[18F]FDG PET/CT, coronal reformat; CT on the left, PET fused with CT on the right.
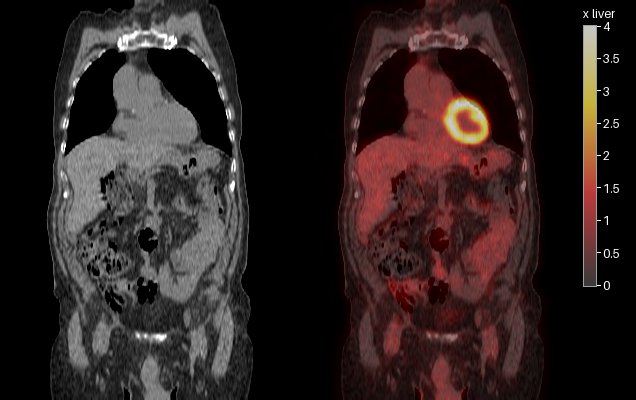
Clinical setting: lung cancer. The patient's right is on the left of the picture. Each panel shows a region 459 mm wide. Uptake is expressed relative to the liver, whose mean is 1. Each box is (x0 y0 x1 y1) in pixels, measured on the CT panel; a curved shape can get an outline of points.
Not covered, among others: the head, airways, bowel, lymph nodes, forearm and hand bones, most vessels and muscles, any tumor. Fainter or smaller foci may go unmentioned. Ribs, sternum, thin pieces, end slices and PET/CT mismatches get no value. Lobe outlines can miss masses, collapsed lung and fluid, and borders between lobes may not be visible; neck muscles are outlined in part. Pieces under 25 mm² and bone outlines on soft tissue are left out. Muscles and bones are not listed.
The plane lies in the front part of the trunk.
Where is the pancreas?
Outline 156,166 158,166 161,171 155,171 154,174 152,174 151,177 148,178 148,180 144,181 144,186 141,186 141,184 138,183 138,181 141,180 141,175 144,175 145,172 151,172 152,169 156,168.
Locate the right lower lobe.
Outline 96,125 104,125 104,130 101,130 100,133 92,133 91,136 84,136 83,140 79,140 78,143 75,143 65,152 69,137 73,137 83,128 95,128.
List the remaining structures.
Left lower lobe: (202 116 230 155); mean uptake 0.2 times the liver's
Portal and splenic vein: (121 159 124 161)
Right ventricle: (127 119 167 143); mean uptake 0.9 times the liver's
Right middle lobe: (68 91 115 136); mean uptake 0.1 times the liver's
Right femoral artery: (93 325 104 349)
Pulmonary artery: (138 75 159 102); mean uptake 0.8 times the liver's
Left femoral artery: (198 328 206 355)
Right femoral vein: (100 328 110 352); mean uptake 0.8 times the liver's
Stomach: (157 147 219 171); mean uptake 0.9 times the liver's
Aorta: (114 66 145 111); mean uptake 0.7 times the liver's
Left upper lobe: (148 50 224 133); mean uptake 0.2 times the liver's
Right atrium: (112 106 133 133); mean uptake 0.8 times the liver's
Left femoral vein: (190 331 199 355)
Liver: (66 137 171 230); mean uptake on this slice 1.0 times the whole liver's mean
Myocardium: (150 103 198 143); mean uptake 3.5 times the liver's
Right upper lobe: (77 50 124 90); mean uptake 0.2 times the liver's
Left ventricle: (163 109 193 140); mean uptake 1.6 times the liver's